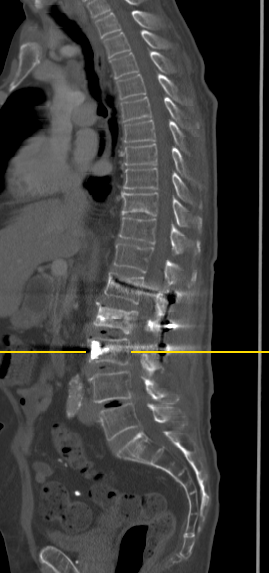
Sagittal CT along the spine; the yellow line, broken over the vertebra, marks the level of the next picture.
The line runs through the body of L3.
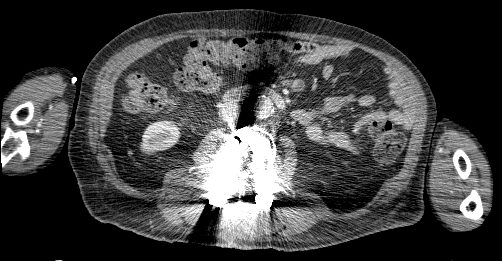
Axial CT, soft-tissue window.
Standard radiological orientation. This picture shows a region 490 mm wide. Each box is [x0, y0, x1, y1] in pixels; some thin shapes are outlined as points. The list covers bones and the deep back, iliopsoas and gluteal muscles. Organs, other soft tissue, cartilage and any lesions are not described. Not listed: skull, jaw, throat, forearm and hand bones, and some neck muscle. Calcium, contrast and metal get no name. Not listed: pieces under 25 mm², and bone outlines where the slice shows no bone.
| Structure | Location |
|---|---|
| L3 vertebra | outline 245,126 257,126 273,136 276,146 273,171 293,191 292,196 269,183 259,159 255,161 256,166 242,163 237,167 236,178 244,181 240,188 230,176 240,144 240,138 235,135 230,141 228,155 216,172 190,171 193,167 216,162 225,137 and [252, 174, 260, 184] |
| left deep back muscles | [252, 197, 310, 233] |
| right deep back muscles | [163, 180, 227, 230] |
| left psoas | [280, 137, 294, 176] |
| right psoas | [195, 133, 219, 162] |